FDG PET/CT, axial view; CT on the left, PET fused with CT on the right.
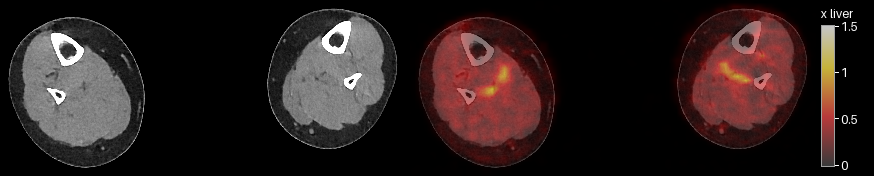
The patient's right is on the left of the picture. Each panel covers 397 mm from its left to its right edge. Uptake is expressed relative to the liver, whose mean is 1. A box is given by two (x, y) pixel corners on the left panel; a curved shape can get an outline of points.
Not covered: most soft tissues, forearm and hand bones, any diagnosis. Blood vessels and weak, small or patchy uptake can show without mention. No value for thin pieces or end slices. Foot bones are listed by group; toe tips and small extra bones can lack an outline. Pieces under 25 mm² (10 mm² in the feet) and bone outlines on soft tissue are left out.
Lower legs.
Left fibula: (344, 73)-(360, 89). The right fibula is at (48, 88)-(65, 104). Left tibia (321, 21)-(351, 54): about 0.1 x liver. Right tibia, (51, 32)-(84, 66), about 0.2 x liver.